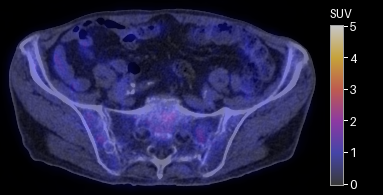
FDG PET/CT, axial slice; fused image.
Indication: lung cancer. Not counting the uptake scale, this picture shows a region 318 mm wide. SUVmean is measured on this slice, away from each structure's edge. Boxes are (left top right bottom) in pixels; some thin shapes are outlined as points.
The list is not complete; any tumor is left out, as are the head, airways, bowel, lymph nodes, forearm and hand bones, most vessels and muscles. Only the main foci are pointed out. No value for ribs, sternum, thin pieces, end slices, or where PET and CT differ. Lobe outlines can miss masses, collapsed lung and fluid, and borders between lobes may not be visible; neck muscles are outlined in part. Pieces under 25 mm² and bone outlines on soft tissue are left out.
The slice passes through the pelvis.
| Structure | Location | Uptake |
|---|---|---|
| left iliac artery | (203 88 218 99) | - |
| right iliac artery | (112 80 135 93) | - |
| left iliac vein | (186 96 213 108) | - |
| right iliac vein | (108 88 125 101) | - |
| left deep back muscles | (166 165 191 178) | SUVmean 0.5 |
| right deep back muscles | (128 163 153 178) | SUVmean 0.4 |
| left gluteus maximus | (228 143 265 167) | SUVmean 0.4 |
| right gluteus maximus | (45 134 99 170) | SUVmean 0.4 |
| left gluteus medius | outline 303,79 310,80 310,90 301,107 272,132 259,136 245,149 232,152 232,143 243,125 260,111 287,99 | SUVmean 0.5 |
| right gluteus medius | outline 15,77 24,79 37,96 70,114 84,129 87,144 77,144 35,118 15,88 | SUVmean 0.5 |
| right gluteus minimus | (23 60 59 102) | - |
| left iliacus | outline 276,82 278,87 270,95 253,104 244,107 232,107 229,104 232,97 256,96 | - |
| left psoas | (209 69 228 92) | SUVmean 0.6 |
| right iliacus | outline 52,80 56,80 75,93 93,93 95,91 98,96 93,102 75,101 60,92 | - |
| right psoas | (94 66 115 87) | SUVmean 0.6 |
| left ilium | outline 288,42 298,43 307,53 307,62 299,71 295,84 278,98 249,113 236,129 221,167 211,175 203,176 202,162 225,118 225,108 248,108 279,87 288,61 | SUVmean 0.8 |
| right ilium | outline 31,36 38,36 38,52 45,75 60,93 75,102 101,105 108,136 118,157 118,175 108,172 97,161 96,151 79,114 32,78 28,57 20,48 20,43 | SUVmean 0.9 |
| sacrum | (105 97 224 176) | SUVmean 0.9 |